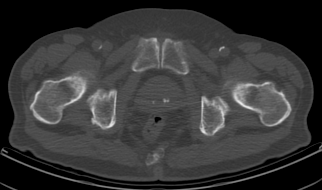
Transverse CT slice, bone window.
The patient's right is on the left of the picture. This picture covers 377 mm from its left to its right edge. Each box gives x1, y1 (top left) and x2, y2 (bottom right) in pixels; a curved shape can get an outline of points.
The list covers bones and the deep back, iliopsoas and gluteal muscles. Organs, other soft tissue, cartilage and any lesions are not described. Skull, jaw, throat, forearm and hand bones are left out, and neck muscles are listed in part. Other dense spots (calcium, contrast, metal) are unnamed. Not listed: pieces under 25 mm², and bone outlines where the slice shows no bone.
Pelvic level.
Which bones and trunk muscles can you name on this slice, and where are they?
Anatomy:
Left ischium: x1=199 y1=96 x2=229 y2=136
Left pubic bone: x1=161 y1=38 x2=188 y2=74
Right ischium: x1=89 y1=89 x2=116 y2=129
Right pubic bone: x1=131 y1=38 x2=159 y2=72
Coccyx or lowest sacrum: x1=147 y1=153 x2=159 y2=164
Left femur: x1=223 y1=78 x2=291 y2=126
Right femur: x1=30 y1=69 x2=94 y2=124
Left gluteus maximus: x1=171 y1=130 x2=286 y2=167
Right gluteus maximus: x1=29 y1=126 x2=136 y2=165
Left iliopsoas: x1=228 y1=58 x2=257 y2=77
Right iliopsoas: x1=66 y1=50 x2=92 y2=66